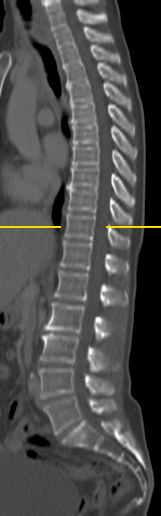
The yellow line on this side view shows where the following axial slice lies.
The line runs through the body of T11.
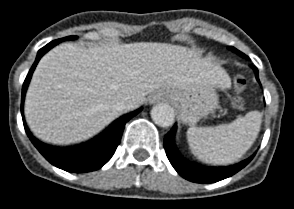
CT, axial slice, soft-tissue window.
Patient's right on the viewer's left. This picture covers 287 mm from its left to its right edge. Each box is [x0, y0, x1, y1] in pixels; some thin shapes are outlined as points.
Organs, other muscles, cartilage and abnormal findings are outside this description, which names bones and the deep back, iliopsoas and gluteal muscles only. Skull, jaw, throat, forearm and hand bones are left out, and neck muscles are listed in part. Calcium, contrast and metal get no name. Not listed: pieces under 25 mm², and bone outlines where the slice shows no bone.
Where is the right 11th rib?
At [103, 146, 122, 169].
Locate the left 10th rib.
At [205, 178, 228, 188].
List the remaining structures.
T11 vertebra: [117, 120, 164, 170]
Left 11th rib: [159, 149, 175, 173]
Left deep back muscles: [143, 171, 188, 191]
Right 10th rib: [54, 168, 76, 179]
Right 7th rib: [34, 38, 50, 50]
Left 9th rib: [260, 131, 268, 148]
Right deep back muscles: [92, 168, 135, 185]
Right 8th rib: [20, 71, 27, 84]
Left 7th rib: [251, 54, 262, 68]
Right 9th rib: [17, 112, 24, 134]
Left 8th rib: [265, 91, 270, 104]